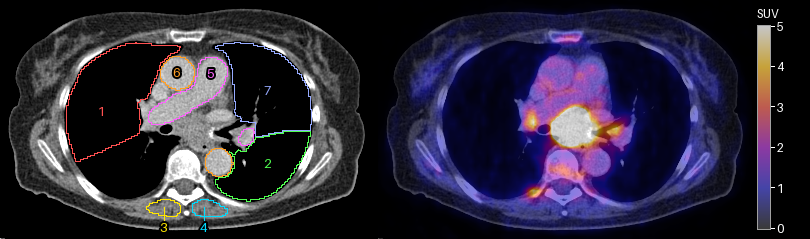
FDG PET/CT, axial view; left: CT; right: fused PET/CT.
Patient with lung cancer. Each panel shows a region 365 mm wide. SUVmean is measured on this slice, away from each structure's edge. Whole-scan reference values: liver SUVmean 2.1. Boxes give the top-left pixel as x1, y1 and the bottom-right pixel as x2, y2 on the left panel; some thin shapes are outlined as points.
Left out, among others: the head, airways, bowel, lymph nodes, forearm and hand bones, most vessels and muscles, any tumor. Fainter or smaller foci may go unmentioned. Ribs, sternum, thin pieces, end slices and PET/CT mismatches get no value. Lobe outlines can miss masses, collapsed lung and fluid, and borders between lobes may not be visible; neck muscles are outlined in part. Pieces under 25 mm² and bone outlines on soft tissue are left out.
Chest.
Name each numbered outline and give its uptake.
1: right upper lobe, SUVmean about 0.3, well below the liver
2: left lower lobe, SUVmean about 0.4, well below the liver
3: right deep back muscles, SUVmean about 0.9
4: left deep back muscles, SUVmean about 0.9
5: pulmonary artery, SUVmean about 1.7 away from the focus, below the liver
6: aorta, SUVmean about 1.6, below the liver
7: left upper lobe, SUVmean about 0.4, well below the liver
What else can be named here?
Right lower lobe: x1=77 y1=133 x2=168 y2=198; SUVmean about 0.5, well below the liver
Left scapula: x1=308 y1=153 x2=330 y2=177
Right scapula: x1=39 y1=141 x2=60 y2=168
Sternum: x1=171 y1=31 x2=204 y2=41
Vertebra: x1=168 y1=151 x2=200 y2=182 and x1=168 y1=191 x2=202 y2=204; SUVmean about 2.3
Right ribs: x1=77 y1=51 x2=99 y2=70 and x1=60 y1=89 x2=68 y2=107 and x1=58 y1=128 x2=67 y2=155 and x1=78 y1=177 x2=103 y2=202 and x1=154 y1=177 x2=168 y2=196
Left ribs: x1=263 y1=42 x2=285 y2=55 and x1=305 y1=74 x2=314 y2=88 and x1=312 y1=106 x2=319 y2=121 and x1=298 y1=146 x2=311 y2=176 and x1=201 y1=175 x2=244 y2=206
Increased uptake in the chest, left of the midline, next to the pulmonary artery covers x1=171 y1=106 x2=242 y2=147 (peak over SUV 5, where the scale ends). There is a focus of increased uptake in the pulmonary artery (peak SUV 4.9 in this picture), at x1=152 y1=117 x2=156 y2=126.